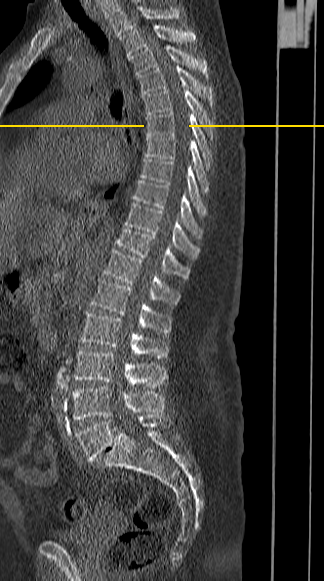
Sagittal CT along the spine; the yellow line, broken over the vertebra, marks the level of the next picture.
The slice is at T6.
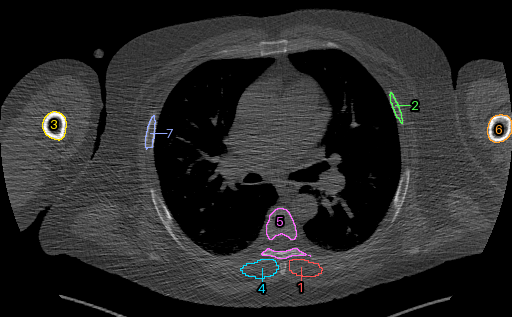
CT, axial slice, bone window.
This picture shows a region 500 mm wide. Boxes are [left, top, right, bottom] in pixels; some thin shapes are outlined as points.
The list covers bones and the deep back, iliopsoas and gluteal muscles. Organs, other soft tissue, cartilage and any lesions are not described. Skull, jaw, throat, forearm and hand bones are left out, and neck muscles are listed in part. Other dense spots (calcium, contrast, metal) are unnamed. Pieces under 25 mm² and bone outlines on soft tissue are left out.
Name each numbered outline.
1: left paraspinal muscles
2: left rib 5
3: right humerus
4: right paraspinal muscles
5: T6
6: left humerus
7: right rib 5
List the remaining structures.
Part of T5: [280, 262, 285, 273]
Left rib 6: outline 408,171 407,188 393,221 397,208 394,205 396,195 401,179 404,173
Right rib 6: outline 151,189 157,194 168,212 172,225 170,229 179,243 161,220 152,200
Sternum: [258, 39, 289, 55]